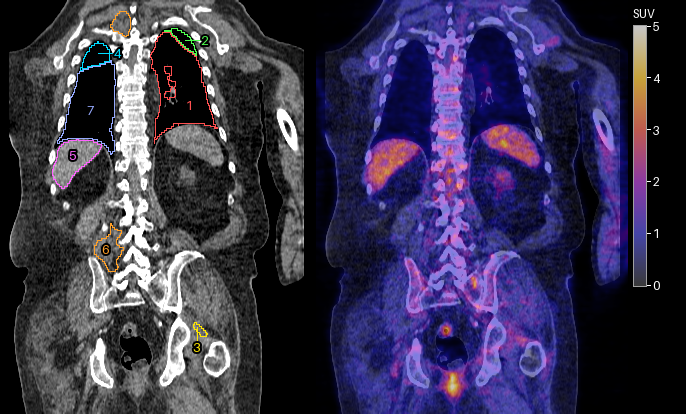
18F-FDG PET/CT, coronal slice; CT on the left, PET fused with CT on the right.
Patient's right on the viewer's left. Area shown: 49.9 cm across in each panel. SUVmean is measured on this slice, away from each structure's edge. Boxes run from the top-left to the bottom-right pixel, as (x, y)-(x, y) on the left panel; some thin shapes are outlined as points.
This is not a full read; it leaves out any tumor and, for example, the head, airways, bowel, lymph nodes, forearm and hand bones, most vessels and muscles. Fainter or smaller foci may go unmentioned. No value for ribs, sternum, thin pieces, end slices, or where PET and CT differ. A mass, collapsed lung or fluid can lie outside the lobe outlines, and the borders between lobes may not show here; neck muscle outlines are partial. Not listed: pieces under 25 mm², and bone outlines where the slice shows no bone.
The plane lies in the back part of the trunk.
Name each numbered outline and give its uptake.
1: left lower lobe, SUVmean 0.7, well below the liver
2: left upper lobe
3: left gluteus minimus
4: right upper lobe, SUVmean 0.7, well below the liver
5: liver, SUVmean 2.8
6: right deep back muscles, SUVmean 1.1
7: right lower lobe, SUVmean 0.7, well below the liver
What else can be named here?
Left kidney: (180, 165)-(195, 184)
Spleen: (165, 126)-(223, 166); SUVmean 2.6, similar to the liver
Left deep back muscles: (136, 4)-(157, 35); SUVmean 1.2
Right gluteus maximus: (32, 302)-(73, 413); SUVmean 0.9
Left gluteus medius: (183, 260)-(231, 336); SUVmean 1.1
Right gluteus medius: (68, 260)-(92, 325) and (46, 315)-(57, 321); SUVmean 0.9
Left psoas: (153, 193)-(164, 226)
Left hip bone: (159, 317)-(189, 385); SUVmean 1.2
Left ilium: outline (181, 251) (198, 251) (203, 256) (197, 256) (192, 259) (182, 268) (178, 275) (181, 308) (179, 314) (177, 314) (174, 310) (163, 308) (163, 305) (168, 291) (169, 266) (175, 255); SUVmean 1.6
Right ilium: (88, 257)-(105, 312); SUVmean 1.7
Right hip bone: (90, 339)-(112, 387); SUVmean 1.1
Sacrum: (138, 270)-(166, 308) and (103, 279)-(143, 310); SUVmean 1.5
Left femur: (204, 341)-(229, 377); SUVmean 0.7
Left humerus: (277, 109)-(296, 151); SUVmean 1.1
Left scapula: outline (189, 7) (191, 7) (192, 9) (195, 9) (196, 7) (205, 7) (206, 10) (198, 10) (195, 13) (195, 18) (202, 24) (207, 24) (212, 28) (212, 31) (215, 32) (215, 35) (217, 36) (219, 44) (227, 45) (226, 51) (224, 51) (223, 53) (219, 53) (217, 50) (216, 37) (209, 29) (193, 20)
Right scapula: outline (80, 22) (81, 27) (78, 35) (71, 39) (67, 51) (62, 56) (61, 68) (56, 68) (54, 65) (55, 56) (61, 56) (66, 50) (69, 37) (76, 31); SUVmean 1.2
Vertebrae (parts of 17 levels): (130, 7)-(135, 12) and (132, 19)-(135, 25) and (152, 22)-(156, 29) and (130, 28)-(139, 36) and (112, 32)-(148, 48) and (136, 47)-(142, 65) and (121, 49)-(128, 57) and (122, 66)-(142, 80) and (121, 81)-(143, 95) and (121, 96)-(144, 110) and (122, 111)-(146, 125) and (120, 126)-(147, 141) and (121, 140)-(148, 156) and (121, 159)-(128, 169) and (135, 159)-(146, 173) and (141, 178)-(146, 188) and (117, 180)-(128, 190) and outline (124, 195) (128, 197) (132, 208) (128, 224) (126, 224) (126, 210) (118, 205) (108, 205) (107, 203) (110, 200) (114, 200) (115, 202) (116, 200) (120, 200) and (138, 199)-(147, 213) and (119, 217)-(123, 226) and outline (141, 217) (148, 223) (152, 223) (152, 229) (142, 230) (140, 246) (135, 243) (134, 233) (130, 234) (128, 241) (122, 243) (124, 236) (132, 225) (136, 229) (140, 228) and (102, 223)-(107, 229) and (143, 238)-(149, 248) and (153, 244)-(158, 250) and (124, 245)-(143, 265) and outline (145, 257) (146, 257) (146, 258) (148, 260) (148, 263) (149, 264) (149, 265) (148, 266) (148, 267) (146, 267) (145, 268) (146, 271) (143, 275) (142, 278) (141, 278) (141, 275) (140, 274) (138, 274) (137, 273) (136, 273) (136, 272) (135, 271) (134, 271) (134, 270) (133, 269) (131, 269) (130, 270) (130, 271) (129, 271) (128, 272) (128, 273) (126, 273) (125, 274) (124, 274) (123, 275) (123, 276) (122, 276) (121, 277) (121, 278) (116, 278) (116, 274) (118, 274) (119, 273) (119, 272) (123, 272) (124, 271) (124, 270) (125, 270) (126, 269) (127, 266) (128, 266) (129, 265) (129, 264) (134, 264) (134, 265) (135, 266) (137, 266) (137, 267) (138, 268) (140, 268) (140, 269) (141, 270) (144, 270) (146, 267) (146, 266) (145, 265) and (158, 260)-(162, 265); SUVmean 1.8
Right ribs: (94, 28)-(100, 33) and (107, 32)-(112, 35) and (79, 39)-(89, 48) and (110, 45)-(119, 53) and (71, 56)-(79, 66) and (116, 60)-(121, 70) and (68, 75)-(74, 85) and (117, 75)-(120, 85) and (63, 94)-(69, 106) and (58, 116)-(64, 130) and (115, 122)-(120, 130) and (116, 142)-(118, 149) and (49, 150)-(54, 162) and (115, 161)-(118, 171) and (51, 184)-(54, 194) and (63, 202)-(68, 207)
Left ribs: (164, 17)-(187, 25) and (191, 32)-(199, 42) and (150, 34)-(156, 42) and (143, 49)-(149, 57) and (199, 49)-(206, 59) and (142, 64)-(146, 72) and (202, 67)-(209, 78) and (207, 84)-(213, 96) and (212, 105)-(218, 117) and (219, 127)-(225, 141) and (229, 161)-(234, 171) and (148, 163)-(150, 168) and (228, 195)-(232, 203)
There is also increased uptake at (133, 375)-(139, 391) (peak SUV 4.9 in this picture), outside the named organs.